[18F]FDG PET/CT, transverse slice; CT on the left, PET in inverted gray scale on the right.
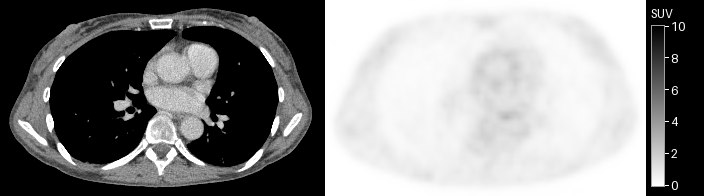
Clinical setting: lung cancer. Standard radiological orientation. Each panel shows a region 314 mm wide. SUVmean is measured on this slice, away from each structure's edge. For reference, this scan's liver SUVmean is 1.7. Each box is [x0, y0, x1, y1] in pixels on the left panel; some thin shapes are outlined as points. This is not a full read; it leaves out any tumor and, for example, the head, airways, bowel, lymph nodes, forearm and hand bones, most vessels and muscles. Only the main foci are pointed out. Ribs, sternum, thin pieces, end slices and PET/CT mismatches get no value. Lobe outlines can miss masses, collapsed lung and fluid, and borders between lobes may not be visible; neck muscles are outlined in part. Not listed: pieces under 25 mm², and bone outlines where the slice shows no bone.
Chest.
Left lower lobe [193, 112, 272, 161]: SUVmean 0.4, well below the liver. Right lower lobe [50, 85, 148, 160]: SUVmean 0.3, well below the liver. Right middle lobe, [53, 39, 146, 100], SUVmean 0.3, well below the liver. Left upper lobe, [182, 27, 277, 117], SUVmean 0.3, well below the liver. The right upper lobe is at [93, 30, 172, 60]. Left atrium [152, 85, 192, 109]: SUVmean 1.2, below the liver. Aorta [156, 55, 188, 81] and [181, 116, 203, 140]: SUVmean 1.3, below the liver. Pulmonary artery, [187, 45, 217, 77], SUVmean 1.0, below the liver. The left deep back muscles are at [165, 161, 206, 180], SUVmean 0.7. Right deep back muscles [122, 161, 157, 178]: SUVmean 0.7. The left scapula is at [284, 114, 300, 134]. Right scapula at [19, 121, 45, 143]. The sternum is at [149, 19, 172, 28]. Vertebrae (parts of two levels): [147, 121, 160, 143] and [169, 135, 177, 143] and [145, 149, 155, 155] and [167, 149, 177, 157] and [149, 156, 172, 174]. The right ribs are at [54, 57, 63, 70] and [44, 88, 49, 100] and [47, 115, 52, 130] and [105, 141, 146, 168] and [58, 144, 74, 163]. Left ribs at [261, 49, 273, 65] and [278, 89, 283, 100] and [272, 118, 278, 133] and [176, 140, 200, 163] and [241, 150, 261, 169].